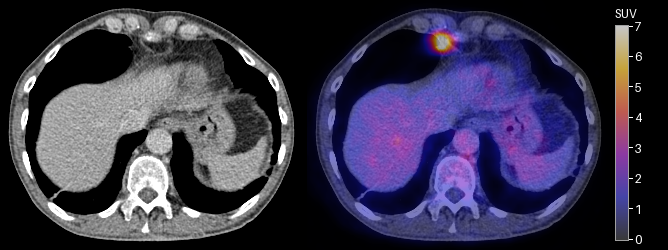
PET/CT with FDG, axial slice; CT on the left, PET fused with CT on the right.
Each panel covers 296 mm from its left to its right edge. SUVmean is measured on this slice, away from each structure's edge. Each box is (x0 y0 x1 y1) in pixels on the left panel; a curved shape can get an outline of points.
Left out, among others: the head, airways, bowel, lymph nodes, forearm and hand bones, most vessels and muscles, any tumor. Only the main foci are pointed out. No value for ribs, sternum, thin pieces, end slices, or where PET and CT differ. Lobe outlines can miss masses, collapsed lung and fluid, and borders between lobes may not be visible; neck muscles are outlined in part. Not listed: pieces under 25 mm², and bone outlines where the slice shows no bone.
Level of the lung bases and upper abdomen.
The liver is at (36 67 207 191), SUVmean 1.9. Left lower lobe, outline 174,133 183,136 189,146 190,172 205,189 237,193 262,176 267,178 266,182 241,205 227,211 208,212 193,208 182,199 174,183 171,169 and outline 264,76 275,93 280,118 280,146 275,162 271,162 276,152 270,113 259,102 258,89 239,86 244,81, SUVmean 0.5. Right lower lobe, outline 47,96 39,112 32,151 36,166 57,193 81,195 98,189 110,175 125,136 142,130 146,132 124,164 120,189 109,206 101,211 68,211 54,202 53,194 47,196 37,182 25,138 30,104, SUVmean 0.6. Right middle lobe, (30 30 129 103), SUVmean 0.2. Left upper lobe: outline 217,41 232,47 244,63 258,70 263,77 247,79 236,85 225,66. The spleen is at (205 138 266 191), SUVmean 1.9. Stomach (187 101 235 157): SUVmean 2.0. The myocardium is at (196 70 201 77). The right ventricle is at (164 64 186 79). Aorta (145 127 172 152): SUVmean 2.3. The inferior vena cava is at (119 110 149 132), SUVmean 1.7. Left deep back muscles, (151 212 207 232), SUVmean 0.7. Right deep back muscles, (93 212 143 232), SUVmean 0.7. The vertebra is at (122 156 172 220), SUVmean 2.0. Right ribs at (45 46 59 62) and (25 76 35 91) and (22 109 27 128) and (22 152 30 175) and (97 201 121 217) and (48 203 72 219). Left ribs: (239 49 253 65) and (268 73 278 89) and (279 107 286 123) and (279 144 284 163) and (231 195 258 217) and (183 207 200 216).
A focus of increased uptake lies in the chest, near the midline, next to the right middle lobe, at (121 32 145 52); peak above SUV 7, the top of the scale.